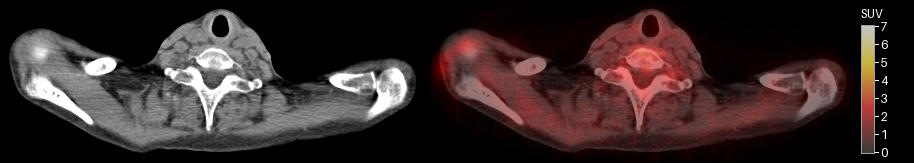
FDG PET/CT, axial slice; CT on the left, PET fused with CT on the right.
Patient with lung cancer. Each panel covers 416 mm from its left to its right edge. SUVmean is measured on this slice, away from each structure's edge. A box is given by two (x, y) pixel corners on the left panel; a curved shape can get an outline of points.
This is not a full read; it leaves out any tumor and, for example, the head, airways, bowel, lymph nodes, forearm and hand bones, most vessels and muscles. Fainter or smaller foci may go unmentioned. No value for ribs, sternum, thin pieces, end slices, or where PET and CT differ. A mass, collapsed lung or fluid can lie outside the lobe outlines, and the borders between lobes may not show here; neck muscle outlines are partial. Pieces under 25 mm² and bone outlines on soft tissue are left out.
Lower neck and top of the chest.
The left paraspinal muscles are at (217, 96)-(244, 128), mean SUV 1.0. Right paraspinal muscles, (175, 90)-(200, 125), mean SUV 0.9. Left clavicle, (329, 73)-(375, 91), mean SUV 0.9. Right clavicle (80, 57)-(115, 74): mean SUV 1.0. Right humerus: (32, 44)-(50, 59). Left scapula (368, 68)-(405, 117): mean SUV 0.8. Right scapula, outline (35, 59) (51, 62) (51, 81) (90, 119) (90, 123) (34, 92) (31, 65), mean SUV 0.8. Vertebra (195, 49)-(234, 68): mean SUV 2.4. The right rib is at (165, 69)-(176, 76). Left rib at (249, 80)-(260, 86).